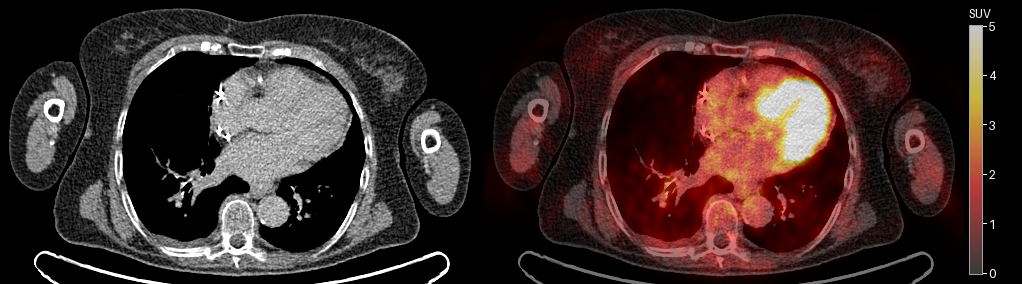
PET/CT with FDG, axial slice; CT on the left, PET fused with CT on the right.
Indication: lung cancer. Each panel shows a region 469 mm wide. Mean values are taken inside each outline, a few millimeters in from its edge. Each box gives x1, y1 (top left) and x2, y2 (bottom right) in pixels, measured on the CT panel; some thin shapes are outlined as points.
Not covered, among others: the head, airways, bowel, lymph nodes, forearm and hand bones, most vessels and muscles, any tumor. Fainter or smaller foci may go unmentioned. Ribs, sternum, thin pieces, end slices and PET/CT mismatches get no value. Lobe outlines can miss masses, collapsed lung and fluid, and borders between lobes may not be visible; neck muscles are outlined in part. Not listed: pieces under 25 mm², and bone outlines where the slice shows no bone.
Thoracic level.
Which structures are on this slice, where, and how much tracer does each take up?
The left lower lobe is at x1=260 y1=154 x2=364 y2=251, SUVmean 0.8. Right lower lobe, x1=123 y1=112 x2=248 y2=245, SUVmean 0.9. Right middle lobe x1=128 y1=52 x2=255 y2=148: SUVmean 0.5. Left upper lobe at outline 328,75 352,101 364,153 348,154 325,170 309,170 339,150 353,123 353,109 and x1=283 y1=58 x2=325 y2=74. Myocardium, outline 316,84 327,84 341,92 347,104 345,130 338,145 327,156 297,168 296,160 315,152 333,134 337,122 336,100 320,91 288,116 277,113 274,107, above SUV 5, the top of the scale. Left atrium, x1=226 y1=134 x2=295 y2=179, SUVmean 1.9. The right atrium is at x1=212 y1=77 x2=244 y2=139, SUVmean 2.2. Left ventricle x1=268 y1=92 x2=336 y2=159: above SUV 5, the top of the scale. Right ventricle, x1=248 y1=67 x2=316 y2=106, SUVmean 2.6. The aorta is at x1=257 y1=195 x2=288 y2=227 and x1=243 y1=101 x2=264 y2=128, SUVmean 1.8. Left deep back muscles at x1=242 y1=257 x2=281 y2=268. Right deep back muscles: x1=200 y1=255 x2=231 y2=267. Left humerus x1=421 y1=129 x2=440 y2=152: SUVmean 0.8. Right humerus x1=44 y1=98 x2=64 y2=122: SUVmean 0.6. Sternum at x1=228 y1=43 x2=266 y2=56. Vertebrae (parts of two levels) x1=206 y1=200 x2=265 y2=260 and x1=232 y1=257 x2=238 y2=265: SUVmean 1.7. Right ribs: x1=148 y1=49 x2=173 y2=73 and x1=117 y1=111 x2=125 y2=139 and x1=115 y1=152 x2=122 y2=182 and x1=123 y1=194 x2=145 y2=236 and outline 215,238 215,246 203,251 198,256 177,256 166,253 162,248 193,249 203,246. Left ribs: x1=351 y1=94 x2=362 y2=119 and x1=365 y1=137 x2=372 y2=156 and x1=360 y1=167 x2=367 y2=191 and x1=319 y1=204 x2=356 y2=253.